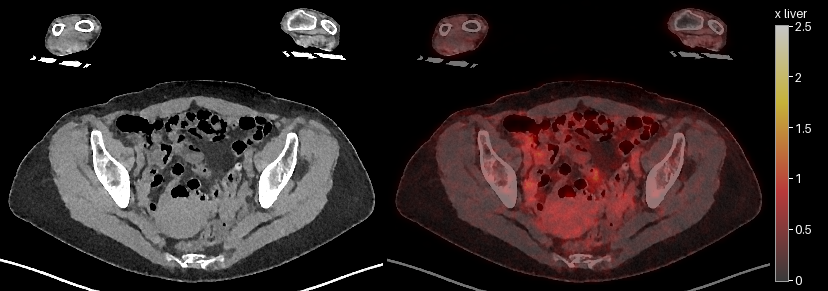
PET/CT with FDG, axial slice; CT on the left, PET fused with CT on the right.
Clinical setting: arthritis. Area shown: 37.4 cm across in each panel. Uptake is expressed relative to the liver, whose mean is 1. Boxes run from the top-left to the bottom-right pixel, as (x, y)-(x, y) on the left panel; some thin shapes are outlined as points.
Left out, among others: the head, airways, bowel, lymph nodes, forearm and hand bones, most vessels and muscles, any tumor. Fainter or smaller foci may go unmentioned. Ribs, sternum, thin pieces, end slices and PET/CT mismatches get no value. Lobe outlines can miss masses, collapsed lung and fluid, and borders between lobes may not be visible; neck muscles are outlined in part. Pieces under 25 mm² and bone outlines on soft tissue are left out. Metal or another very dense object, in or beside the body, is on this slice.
Pelvic level.
Left external iliac artery at (244, 149)-(253, 157). Right external iliac artery at (135, 146)-(142, 154). The left external iliac vein is at (243, 158)-(251, 171). Right external iliac vein at (137, 154)-(143, 168). Left gluteus maximus, outline (323, 188) (325, 200) (322, 207) (305, 224) (272, 240) (250, 256) (235, 257) (237, 249) (252, 234) (296, 211), mean uptake 0.2 times the liver's. Right gluteus maximus, outline (63, 194) (73, 195) (139, 232) (162, 252) (165, 264) (155, 262) (81, 222) (67, 207), mean uptake 0.2 times the liver's. Left gluteus medius outline (314, 132) (327, 135) (333, 144) (333, 159) (325, 187) (310, 199) (277, 214) (278, 204) (294, 190) (311, 165) (311, 134): mean uptake 0.2 times the liver's. Right gluteus medius (52, 132)-(97, 200): mean uptake 0.2 times the liver's. The left gluteus minimus is at outline (306, 134) (310, 135) (311, 140) (307, 168) (294, 187) (281, 196) (284, 186) (297, 171) (300, 163) (300, 141), mean uptake 0.2 times the liver's. Right gluteus minimus outline (78, 131) (85, 132) (89, 165) (108, 197) (94, 187) (81, 170) (75, 156) (75, 135): mean uptake 0.2 times the liver's. Left iliopsoas outline (291, 121) (294, 128) (283, 141) (279, 153) (265, 167) (258, 168) (254, 163) (255, 152): mean uptake 0.2 times the liver's. Right iliopsoas outline (94, 120) (100, 121) (110, 134) (131, 149) (133, 160) (128, 167) (121, 165) (107, 150) (101, 132) (92, 123): mean uptake 0.2 times the liver's. Left ilium (259, 133)-(298, 207): mean uptake 0.3 times the liver's. Right ilium (90, 130)-(129, 207): mean uptake 0.3 times the liver's. Sacrum at (167, 254)-(223, 267).